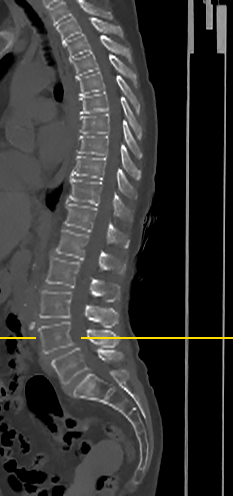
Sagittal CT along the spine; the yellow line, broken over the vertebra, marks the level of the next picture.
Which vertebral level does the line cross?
The slice is at L4.
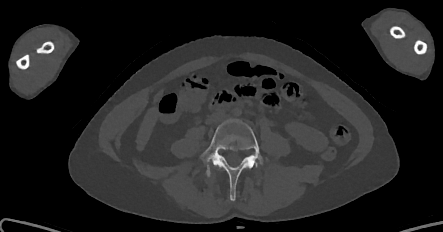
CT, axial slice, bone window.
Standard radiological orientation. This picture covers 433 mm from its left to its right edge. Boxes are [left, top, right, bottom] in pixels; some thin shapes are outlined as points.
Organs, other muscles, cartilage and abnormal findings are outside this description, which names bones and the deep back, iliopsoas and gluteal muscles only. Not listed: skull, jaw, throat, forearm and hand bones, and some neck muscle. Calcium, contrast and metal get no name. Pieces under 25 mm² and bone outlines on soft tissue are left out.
| Structure | Location |
|---|---|
| L4 | [203, 120, 258, 200] |
| left paraspinal muscles | [240, 167, 301, 212] |
| right paraspinal muscles | [165, 168, 227, 213] |
| left psoas muscle | [258, 121, 287, 156] |
| right psoas muscle | [174, 127, 205, 156] |